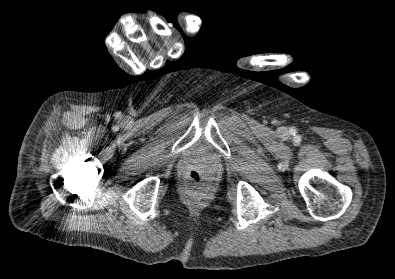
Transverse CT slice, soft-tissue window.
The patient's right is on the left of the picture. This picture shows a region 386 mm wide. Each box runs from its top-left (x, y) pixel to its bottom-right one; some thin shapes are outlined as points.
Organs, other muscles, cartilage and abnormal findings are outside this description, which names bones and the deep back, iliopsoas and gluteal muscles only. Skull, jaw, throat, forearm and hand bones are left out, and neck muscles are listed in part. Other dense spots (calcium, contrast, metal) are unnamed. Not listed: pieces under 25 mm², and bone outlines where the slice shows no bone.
The slice passes through the pelvis.
[{"structure": "left ischium", "location": "(237, 181) to (271, 229)"}, {"structure": "left pubic bone", "location": "(204, 118) to (230, 158)"}, {"structure": "right ischium", "location": "(123, 176) to (159, 220)"}, {"structure": "right pubic bone", "location": "(172, 116) to (200, 154)"}, {"structure": "left femur", "location": "(298, 168) to (351, 220)"}, {"structure": "right femur", "location": "(48, 153) to (101, 209)"}, {"structure": "left gluteus maximus", "location": "(208, 225) to (336, 257)"}, {"structure": "right gluteus maximus", "location": "(63, 215) to (171, 249)"}, {"structure": "left iliopsoas", "location": "(301, 145) to (325, 166)"}, {"structure": "right iliopsoas", "location": "(92, 128) to (99, 137)"}]